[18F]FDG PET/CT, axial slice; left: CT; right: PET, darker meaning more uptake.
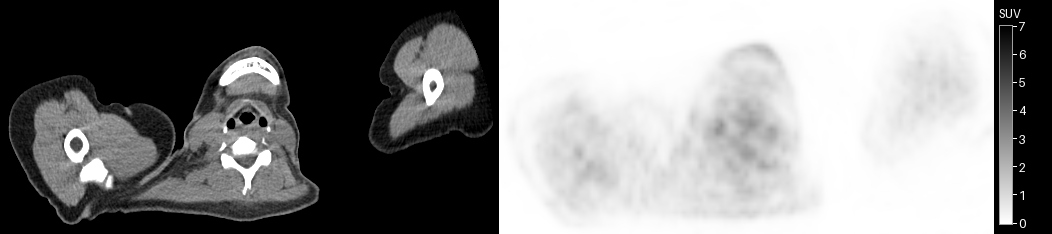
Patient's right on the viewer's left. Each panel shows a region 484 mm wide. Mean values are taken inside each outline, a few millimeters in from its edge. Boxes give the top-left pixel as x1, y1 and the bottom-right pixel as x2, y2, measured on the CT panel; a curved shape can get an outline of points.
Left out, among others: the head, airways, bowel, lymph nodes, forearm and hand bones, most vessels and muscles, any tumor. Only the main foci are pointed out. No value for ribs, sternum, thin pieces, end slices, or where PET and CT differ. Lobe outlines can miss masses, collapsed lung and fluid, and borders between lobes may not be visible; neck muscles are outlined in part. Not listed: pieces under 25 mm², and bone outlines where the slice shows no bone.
Level of the middle cervical spine.
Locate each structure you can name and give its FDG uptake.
| Structure | Location | Uptake |
|---|---|---|
| left paraspinal muscles (part) | x1=255 y1=172 x2=276 y2=194 | mean SUV 1.1 |
| right paraspinal muscles (part) | x1=214 y1=174 x2=239 y2=194 | mean SUV 1.0 |
| right clavicle | x1=107 y1=177 x2=111 y2=186 | - |
| left humerus | x1=423 y1=68 x2=442 y2=105 | mean SUV 0.9 |
| right humerus | x1=65 y1=129 x2=88 y2=162 | mean SUV 1.2 |
| right scapula | x1=80 y1=160 x2=105 y2=182 | mean SUV 1.7 |
| cervical vertebrae (parts of two levels) | x1=232 y1=137 x2=254 y2=153 and x1=220 y1=143 x2=225 y2=150 and outline 264,151 270,151 270,162 257,166 250,179 250,188 247,187 243,193 246,185 243,172 233,165 224,167 221,155 228,155 241,168 248,169 | - |